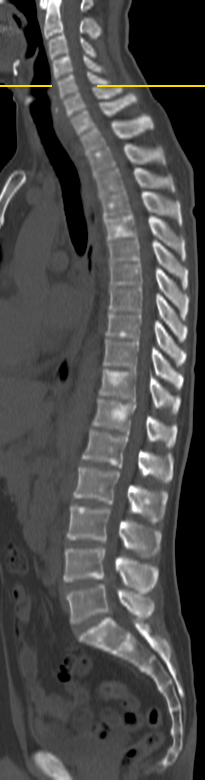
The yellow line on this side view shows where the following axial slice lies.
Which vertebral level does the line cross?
The line crosses the C5 vertebral body.
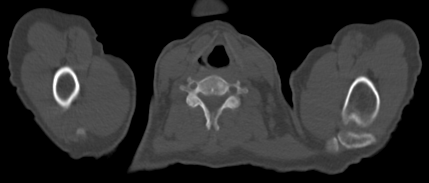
Axial CT, bone window.
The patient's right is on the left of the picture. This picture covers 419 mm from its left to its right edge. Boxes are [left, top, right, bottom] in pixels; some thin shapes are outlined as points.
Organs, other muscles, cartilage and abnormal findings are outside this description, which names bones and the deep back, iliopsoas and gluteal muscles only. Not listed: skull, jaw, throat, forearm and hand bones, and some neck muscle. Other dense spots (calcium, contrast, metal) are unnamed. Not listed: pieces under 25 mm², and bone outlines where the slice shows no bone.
C5: outline 207,76 218,76 229,84 238,81 239,87 248,90 245,94 236,94 236,87 230,86 222,95 202,92 195,95 205,105 210,119 215,117 226,99 237,105 220,111 215,119 218,129 212,123 207,129 203,108 199,104 189,106 186,91 180,89 189,83 187,78 200,81. Part of C6 at [229, 96, 238, 104]. Left clavicle at [327, 138, 338, 150]. Left humerus at [340, 75, 380, 130]. Right humerus at [52, 65, 79, 110]. Left scapula: [338, 126, 375, 148]. The right scapula is at [76, 129, 84, 135]. Left paraspinal muscles (part): [222, 117, 242, 139].